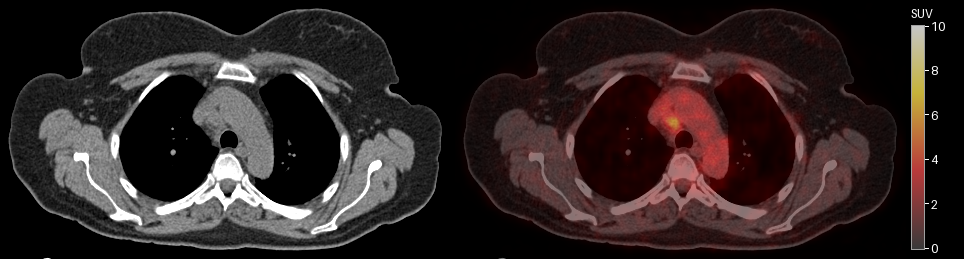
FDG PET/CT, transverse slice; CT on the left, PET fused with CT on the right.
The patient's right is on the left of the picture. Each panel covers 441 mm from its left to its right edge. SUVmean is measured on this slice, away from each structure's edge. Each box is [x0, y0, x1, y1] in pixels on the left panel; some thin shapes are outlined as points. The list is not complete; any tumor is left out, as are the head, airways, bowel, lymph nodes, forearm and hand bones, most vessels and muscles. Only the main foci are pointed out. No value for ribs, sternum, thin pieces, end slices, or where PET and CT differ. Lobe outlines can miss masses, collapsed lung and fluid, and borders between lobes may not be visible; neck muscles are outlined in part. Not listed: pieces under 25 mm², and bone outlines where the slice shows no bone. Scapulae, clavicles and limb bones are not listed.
Thoracic level.
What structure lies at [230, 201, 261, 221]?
Left deep back muscles, SUVmean about 0.7.
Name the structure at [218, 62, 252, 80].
Sternum.
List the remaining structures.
Left ribs: [296, 73, 323, 104] and [341, 136, 347, 160] and outline 245,175 260,193 276,204 309,212 303,217 291,218 264,206 243,187 242,179 and [322, 184, 337, 201]
Left upper lobe: [256, 76, 338, 201]; SUVmean about 0.8
Right upper lobe: [121, 78, 217, 200]; SUVmean about 0.7
Right ribs: [139, 73, 166, 101] and [111, 136, 118, 158] and outline 210,174 214,180 213,184 192,203 164,214 157,212 157,208 166,207 192,193 and [121, 179, 136, 197]
Vertebrae (parts of two levels): [213, 154, 243, 180] and [196, 184, 223, 203] and [233, 185, 258, 206] and [216, 194, 233, 207]
Aorta: [221, 91, 273, 177]; SUVmean about 2.8
Left lower lobe: [259, 188, 301, 204]
Right deep back muscles: [191, 199, 221, 220]; SUVmean about 1.0
A focus of increased uptake lies in the chest, near the midline, next to the aorta, at [211, 116, 224, 130]; peak SUV 5.9 in this picture.